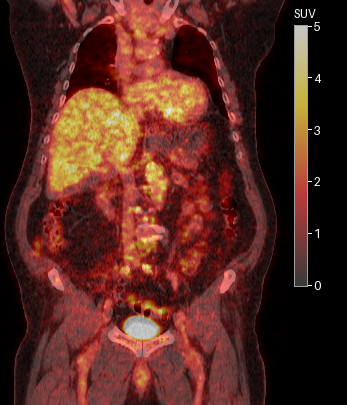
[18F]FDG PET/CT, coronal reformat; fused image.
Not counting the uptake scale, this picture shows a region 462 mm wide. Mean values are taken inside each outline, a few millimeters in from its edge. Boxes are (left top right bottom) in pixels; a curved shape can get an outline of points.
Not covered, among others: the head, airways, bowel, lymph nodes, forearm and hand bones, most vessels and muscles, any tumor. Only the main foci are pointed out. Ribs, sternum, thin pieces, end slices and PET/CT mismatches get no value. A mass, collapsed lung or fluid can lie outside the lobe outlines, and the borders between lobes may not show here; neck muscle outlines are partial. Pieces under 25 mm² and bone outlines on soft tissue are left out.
The plane lies in the middle of the trunk.
Left adrenal gland, (171 169 186 186), SUVmean about 1.4. Urinary bladder (126 322 155 338): peak over SUV 5, where the scale ends. Liver, (45 88 138 200), SUVmean about 2.9. Right middle lobe (66 71 116 96): SUVmean about 0.7. Left upper lobe (172 26 227 117): SUVmean about 0.5. Right upper lobe (73 24 114 72): SUVmean about 0.7. Stomach, (148 124 205 168), SUVmean about 1.1. Left thyroid lobe: (152 0 163 18). The right thyroid lobe is at (131 0 151 18), SUVmean about 1.6. The myocardium is at outline 172,75 187,75 201,82 206,92 208,106 201,117 195,121 169,123 157,115 156,112 159,111 169,116 186,116 199,108 199,92 193,85 187,81 164,83 167,77, SUVmean about 2.0. Left atrium (127 79 163 108): SUVmean about 2.8. The right atrium is at (123 96 141 110), SUVmean about 2.3. The left ventricle is at (157 82 199 115), SUVmean about 2.9. Aorta, (145 163 166 207) and (136 41 158 59), SUVmean about 2.7. The left iliac artery is at (167 272 177 288). Left common iliac artery at (142 262 151 271). The left external iliac or femoral artery is at (178 309 184 320). The right iliac artery is at (120 266 128 275) and (103 298 110 306). Left external iliac or femoral vein outline 174,313 177,313 182,319 184,336 189,349 188,351 185,350 183,334 174,323: SUVmean about 1.9. Left common iliac vein: (131 257 139 267). Right iliac or femoral vein, (101 306 112 323), SUVmean about 1.5. The right common iliac vein is at (124 257 133 263). Inferior vena cava (119 141 135 254) and (127 109 142 125): SUVmean about 2.2. The portal and splenic vein is at (196 176 202 179). Pulmonary artery, (132 58 161 74), SUVmean about 1.7. Left iliopsoas, (186 274 222 351), SUVmean about 1.0. Right iliopsoas (64 281 100 348): SUVmean about 1.1. Left pubic bone (143 330 173 357): SUVmean about 2.0. The left ilium is at (219 268 234 291), SUVmean about 1.6. Right pubic bone, (108 326 140 357), SUVmean about 2.0. The right ilium is at (48 268 63 290), SUVmean about 1.7. The left clavicle is at (160 0 177 21), SUVmean about 1.1. Right clavicle: (110 0 124 14). The vertebrae (parts of two levels) are at (137 219 163 231) and (140 236 161 241). The right ribs are at (98 17 111 23) and (83 28 90 36) and (73 43 78 51) and (70 64 74 72) and (63 81 67 89) and (59 96 64 106) and (52 112 58 123) and (44 135 48 143) and (40 156 45 162). Left ribs: (176 19 187 25) and (197 28 206 35) and (210 41 215 48) and (214 58 219 68) and (218 77 223 85) and (222 94 228 104) and (228 112 234 121) and (232 131 237 141) and (237 152 241 158).